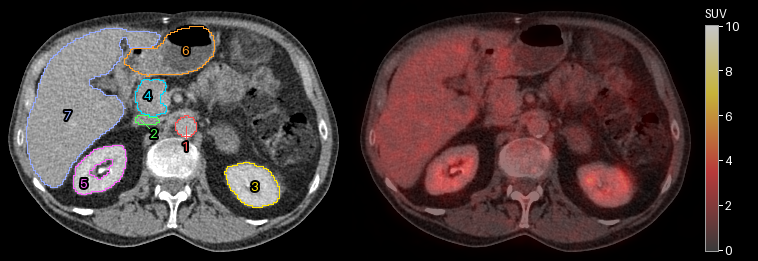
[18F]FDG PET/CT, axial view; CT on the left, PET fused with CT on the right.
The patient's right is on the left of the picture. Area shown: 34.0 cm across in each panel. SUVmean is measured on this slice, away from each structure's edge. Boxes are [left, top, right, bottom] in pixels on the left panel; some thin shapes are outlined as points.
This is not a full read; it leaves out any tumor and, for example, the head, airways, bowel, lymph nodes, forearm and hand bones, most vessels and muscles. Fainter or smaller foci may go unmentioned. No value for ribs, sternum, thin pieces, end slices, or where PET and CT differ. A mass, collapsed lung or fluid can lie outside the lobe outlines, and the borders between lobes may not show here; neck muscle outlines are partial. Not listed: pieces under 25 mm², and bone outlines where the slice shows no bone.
Abdomen.
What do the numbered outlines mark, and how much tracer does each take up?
1: aorta, SUVmean 1.8
2: inferior vena cava
3: left kidney, SUVmean 2.5
4: pancreas, SUVmean 1.9
5: right kidney, SUVmean 2.5
6: stomach, SUVmean 1.2
7: liver, SUVmean 2.0
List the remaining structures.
Left adrenal gland: [207, 128, 217, 138]
Gallbladder: [97, 79, 109, 87]
Left deep back muscles: [180, 200, 245, 239]; SUVmean 0.7
Right deep back muscles: [98, 203, 165, 233]; SUVmean 0.8
Right psoas: [141, 171, 145, 184]
Vertebrae (parts of two levels): [147, 137, 199, 178] and [155, 185, 159, 194] and [186, 186, 189, 194] and [160, 191, 186, 227]; SUVmean 1.8
Right ribs: [18, 129, 22, 144] and [33, 177, 43, 190] and [73, 209, 91, 213]
Left ribs: [320, 120, 326, 138] and [311, 175, 319, 191] and [247, 220, 266, 224]